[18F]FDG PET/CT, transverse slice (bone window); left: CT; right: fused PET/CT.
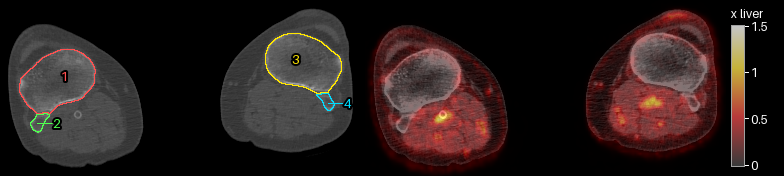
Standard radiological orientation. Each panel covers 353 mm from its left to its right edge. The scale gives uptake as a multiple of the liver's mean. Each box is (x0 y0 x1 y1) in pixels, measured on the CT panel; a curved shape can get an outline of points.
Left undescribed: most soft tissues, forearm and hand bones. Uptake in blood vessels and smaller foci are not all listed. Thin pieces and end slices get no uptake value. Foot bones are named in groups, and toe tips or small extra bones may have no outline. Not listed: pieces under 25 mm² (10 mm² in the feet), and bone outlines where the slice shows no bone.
At or near the knees.
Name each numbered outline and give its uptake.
1: right tibia, mean uptake 0.1 times the liver's
2: right fibula
3: left tibia, mean uptake 0.1 times the liver's
4: left fibula